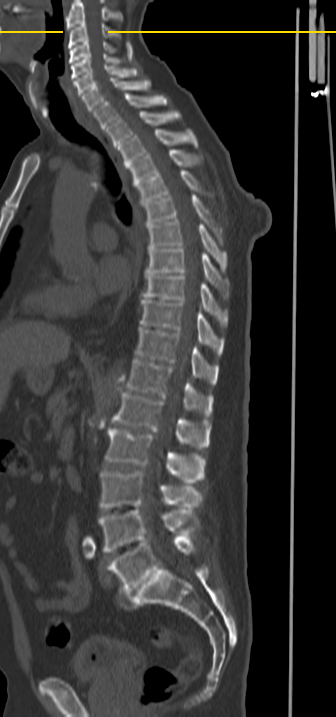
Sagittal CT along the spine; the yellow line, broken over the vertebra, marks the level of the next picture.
The line crosses the C3 vertebral body.
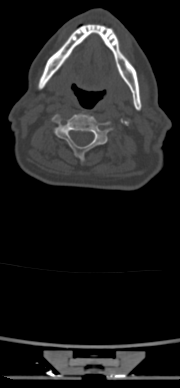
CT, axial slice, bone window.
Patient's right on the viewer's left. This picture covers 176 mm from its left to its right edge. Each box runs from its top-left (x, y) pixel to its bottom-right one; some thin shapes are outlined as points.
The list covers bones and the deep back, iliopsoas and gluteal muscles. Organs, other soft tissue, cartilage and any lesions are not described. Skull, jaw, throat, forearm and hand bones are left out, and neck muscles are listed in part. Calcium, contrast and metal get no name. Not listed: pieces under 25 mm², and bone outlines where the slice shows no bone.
Labeled structures:
C3 vertebra: (52, 114) to (111, 161)